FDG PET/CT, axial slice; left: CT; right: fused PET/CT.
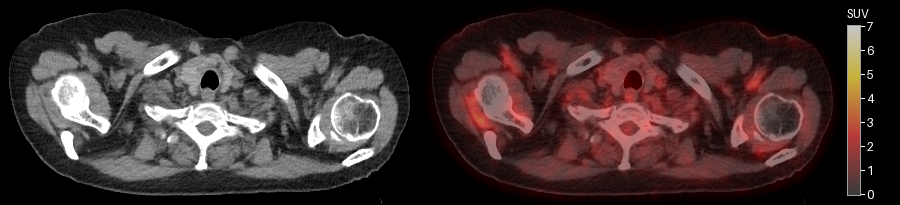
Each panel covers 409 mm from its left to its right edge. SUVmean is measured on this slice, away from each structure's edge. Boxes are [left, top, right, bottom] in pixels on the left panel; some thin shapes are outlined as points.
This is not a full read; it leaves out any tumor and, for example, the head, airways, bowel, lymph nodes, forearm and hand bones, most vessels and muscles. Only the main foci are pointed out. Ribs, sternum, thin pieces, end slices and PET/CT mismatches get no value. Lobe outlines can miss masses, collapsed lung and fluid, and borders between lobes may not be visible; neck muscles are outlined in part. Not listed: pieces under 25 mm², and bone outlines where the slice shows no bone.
The slice passes through the thoracic inlet.
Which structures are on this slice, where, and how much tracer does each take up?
Left thyroid lobe: [220, 69, 232, 92]. Right thyroid lobe, [181, 61, 208, 95], SUVmean 1.4. The left deep back muscles are at [209, 140, 239, 166], SUVmean 1.2. Right deep back muscles [168, 137, 197, 164]: SUVmean 1.3. The left clavicle is at outline 258,66 264,67 278,77 286,89 288,103 259,77 256,73, SUVmean 0.7. The right clavicle is at [143, 52, 175, 75], SUVmean 0.6. Left humerus, [331, 94, 379, 140], SUVmean 0.5. The right humerus is at [51, 74, 87, 111], SUVmean 0.6. Left scapula [308, 114, 344, 146] and [344, 149, 372, 165]: SUVmean 1.1. Right scapula [62, 100, 109, 132] and [60, 132, 76, 158]: SUVmean 1.2. The vertebrae (parts of three levels) are at [197, 103, 219, 110] and outline 196,109 204,113 219,111 229,126 238,127 242,132 241,136 225,135 210,142 204,150 203,168 196,168 201,157 199,144 181,128 170,126 170,122 185,120 and [169, 136, 175, 140], SUVmean 1.7. Right rib: [145, 106, 186, 121]. The left rib is at [227, 114, 264, 132].